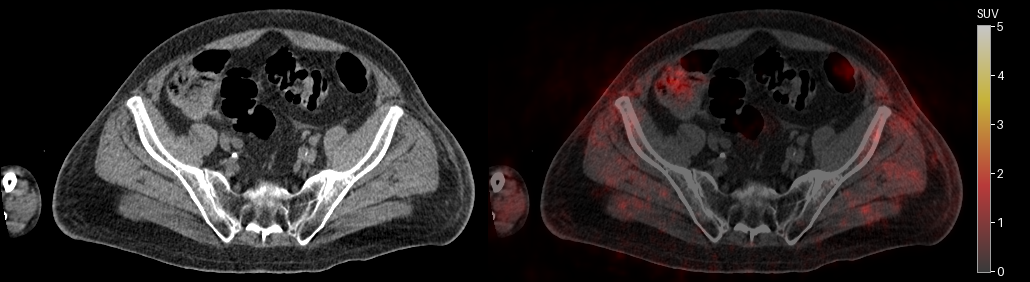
PET/CT with FDG, transverse slice; left: CT; right: fused PET/CT.
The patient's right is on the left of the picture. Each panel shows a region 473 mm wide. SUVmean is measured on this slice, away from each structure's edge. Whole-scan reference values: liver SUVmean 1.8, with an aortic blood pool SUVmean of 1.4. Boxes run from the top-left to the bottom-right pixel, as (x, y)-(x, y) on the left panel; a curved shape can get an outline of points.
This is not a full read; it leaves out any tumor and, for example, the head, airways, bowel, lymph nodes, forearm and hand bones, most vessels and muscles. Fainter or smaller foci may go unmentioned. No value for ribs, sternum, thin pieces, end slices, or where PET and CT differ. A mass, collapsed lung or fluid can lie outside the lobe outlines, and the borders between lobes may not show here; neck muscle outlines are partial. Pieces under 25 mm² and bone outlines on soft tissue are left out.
Pelvis.
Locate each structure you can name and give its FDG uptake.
Left iliac artery: (309, 135)-(319, 145). The right iliac artery is at (232, 137)-(240, 147). The left iliac vein is at (303, 148)-(317, 162). Right iliac vein: (220, 134)-(230, 150). Left deep back muscles: (271, 235)-(291, 247). The right deep back muscles are at (237, 231)-(257, 245), SUVmean about 0.0. The left gluteus maximus is at outline (389, 202) (408, 203) (410, 211) (348, 231) (325, 244) (315, 244) (317, 238) (343, 218), SUVmean about 0.3. The right gluteus maximus is at outline (123, 194) (140, 195) (194, 218) (207, 226) (213, 242) (204, 244) (159, 222) (123, 213) (115, 205) (115, 198), SUVmean about 0.3. Left gluteus medius, outline (418, 129) (427, 132) (433, 146) (433, 184) (424, 190) (392, 194) (358, 205) (335, 216) (335, 209) (349, 195) (411, 150), SUVmean about 0.5. The right gluteus medius is at outline (109, 126) (144, 169) (179, 186) (190, 198) (190, 205) (183, 207) (101, 176) (97, 170) (97, 149) (101, 134), SUVmean about 0.3. Left gluteus minimus, outline (398, 118) (407, 118) (414, 126) (404, 153) (385, 170) (358, 184) (360, 177) (376, 166) (388, 150), SUVmean about 0.4. Right gluteus minimus, outline (123, 112) (130, 117) (140, 144) (173, 177) (147, 167) (129, 150) (118, 124), SUVmean about 0.3. Left iliopsoas, (323, 105)-(388, 170), SUVmean about 0.0. Right iliopsoas, (151, 111)-(214, 164), SUVmean about 0.0. Left ilium, outline (394, 105) (403, 112) (381, 160) (350, 185) (323, 227) (306, 244) (301, 244) (296, 237) (324, 193) (327, 184) (325, 171) (347, 170) (364, 156), SUVmean about 0.2. Right ilium, outline (133, 96) (139, 96) (160, 143) (179, 161) (198, 168) (205, 176) (215, 206) (225, 217) (225, 229) (231, 236) (228, 241) (219, 238) (207, 224) (179, 177) (144, 146) (135, 116) (127, 106) (127, 101), SUVmean about 0.1. Sacrum (206, 171)-(326, 239): SUVmean about 0.0.